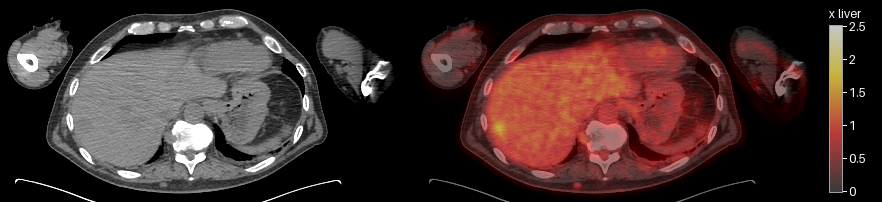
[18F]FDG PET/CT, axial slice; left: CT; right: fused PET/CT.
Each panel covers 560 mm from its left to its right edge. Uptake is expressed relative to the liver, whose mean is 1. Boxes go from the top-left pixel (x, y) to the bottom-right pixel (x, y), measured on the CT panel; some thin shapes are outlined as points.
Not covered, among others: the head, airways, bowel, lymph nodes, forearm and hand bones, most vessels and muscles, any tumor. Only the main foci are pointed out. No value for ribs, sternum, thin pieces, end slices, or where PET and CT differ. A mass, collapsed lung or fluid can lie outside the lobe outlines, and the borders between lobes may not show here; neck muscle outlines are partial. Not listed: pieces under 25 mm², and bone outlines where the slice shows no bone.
Lower chest and upper abdomen.
Liver (72, 51) to (225, 164): mean uptake on this slice 1.1 times the whole liver's mean. The left lower lobe is at outline (214, 124) (220, 128) (230, 144) (242, 152) (259, 154) (281, 147) (279, 150) (247, 161) (230, 159) (222, 155) (215, 146) and (298, 85) to (303, 94). The right lower lobe is at (147, 143) to (162, 163). The right middle lobe is at outline (157, 34) (175, 35) (157, 43) (129, 43) (102, 59) (120, 40) (128, 36). Left upper lobe: (282, 60) to (302, 85). Spleen: (236, 141) to (242, 144). The stomach is at (215, 81) to (269, 142), mean uptake 0.7 times the liver's. The myocardium is at (239, 47) to (270, 73), mean uptake 0.7 times the liver's. Right ventricle (210, 39) to (253, 69): mean uptake 0.8 times the liver's. The aorta is at (183, 104) to (204, 123), mean uptake 0.8 times the liver's. The inferior vena cava is at (165, 109) to (176, 118). Left deep back muscles (195, 162) to (234, 179): mean uptake 0.3 times the liver's. Right deep back muscles (150, 163) to (186, 180): mean uptake 0.3 times the liver's. Left humerus (361, 61) to (386, 95): mean uptake 0.4 times the liver's. Right humerus (17, 53) to (37, 71): mean uptake 0.2 times the liver's. The sternum is at (179, 26) to (193, 30). Vertebrae (parts of two levels) (174, 125) to (204, 150) and (195, 152) to (203, 156) and (176, 153) to (184, 157) and outline (201, 155) (205, 156) (204, 159) (198, 161) (194, 165) (191, 173) (183, 162) (175, 159) (176, 156) (184, 158) (187, 161) (192, 161): mean uptake 0.4 times the liver's. Right ribs at (91, 48) to (109, 62) and (70, 79) to (78, 94) and (67, 114) to (72, 129) and (80, 148) to (92, 162) and (117, 171) to (139, 178). Left ribs: (265, 37) to (281, 52) and (296, 63) to (305, 76) and (303, 95) to (308, 110) and (294, 126) to (301, 143) and (246, 157) to (274, 171).